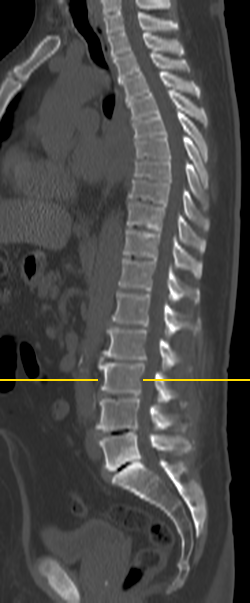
Sagittal CT along the spine; the yellow line, broken over the vertebra, marks the level of the next picture.
Level: L3.
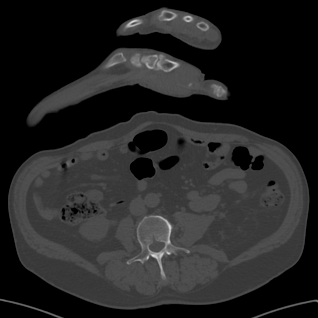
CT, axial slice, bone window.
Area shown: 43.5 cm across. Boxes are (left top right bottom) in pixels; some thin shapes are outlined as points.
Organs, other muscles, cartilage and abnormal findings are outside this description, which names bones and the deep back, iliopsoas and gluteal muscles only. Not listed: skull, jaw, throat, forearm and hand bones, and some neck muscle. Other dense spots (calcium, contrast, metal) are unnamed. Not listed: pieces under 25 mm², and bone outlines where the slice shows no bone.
L3 vertebra at outline 149,216 160,216 169,222 171,225 170,242 188,251 178,251 176,254 163,253 160,261 164,276 161,274 157,259 151,255 143,263 139,260 127,263 142,250 137,237 137,228 143,218. The left deep back muscles are at (166 254 213 289). Right deep back muscles at (107 263 159 292). Left psoas: (176 212 206 244). The right psoas is at (117 218 135 250).